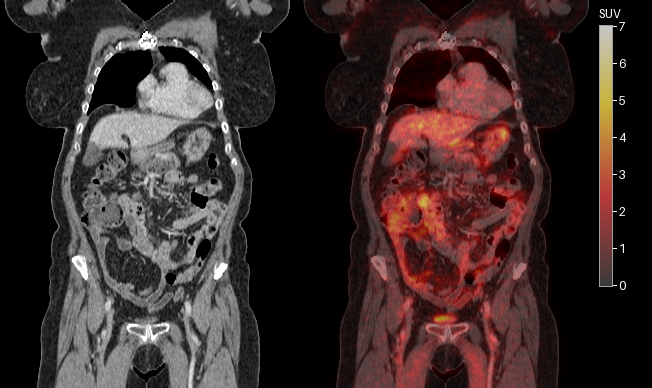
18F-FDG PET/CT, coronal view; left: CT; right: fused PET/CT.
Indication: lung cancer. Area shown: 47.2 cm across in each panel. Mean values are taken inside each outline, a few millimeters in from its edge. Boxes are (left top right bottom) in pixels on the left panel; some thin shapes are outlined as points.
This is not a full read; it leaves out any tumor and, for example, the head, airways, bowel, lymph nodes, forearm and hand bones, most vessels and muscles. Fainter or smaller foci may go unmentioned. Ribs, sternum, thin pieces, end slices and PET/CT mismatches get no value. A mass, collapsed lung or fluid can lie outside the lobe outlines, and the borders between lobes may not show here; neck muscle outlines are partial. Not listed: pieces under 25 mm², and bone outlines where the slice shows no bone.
The plane lies in the front part of the trunk.
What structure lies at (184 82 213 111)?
Myocardium, SUVmean 1.2.
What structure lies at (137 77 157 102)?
Right atrium, SUVmean 1.7.
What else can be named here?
Pancreas: (136 146 179 175); SUVmean 1.2
Right pubic bone: (126 322 147 340); SUVmean 1.4
Left pubic bone: (149 322 169 340); SUVmean 1.4
Sternum: (139 32 157 50)
Left external iliac or femoral artery: (184 300 190 312)
Right iliopsoas: (86 277 104 333); SUVmean 1.0
Right external iliac or femoral vein: (107 307 114 331)
Liver: (88 112 187 149); SUVmean 2.5
Right external iliac or femoral artery: (105 298 111 308)
Urinary bladder: (140 317 156 323)
Gallbladder: (82 142 101 166); SUVmean 1.0
Right upper lobe: (98 51 150 78); SUVmean 0.5
Right ilium: (71 255 87 278); SUVmean 1.1
Right ventricle: (148 64 199 119); SUVmean 1.5
Left external iliac or femoral vein: (181 309 188 329)
Left ilium: (214 261 226 278); SUVmean 1.1
Left iliopsoas: (192 272 213 333); SUVmean 0.9
Left ventricle: (195 92 207 106)
Stomach: (184 127 210 160) and (131 148 153 164); SUVmean 1.9; within 1 cm of its outline or inside it: peak SUV 4.3 in this picture
Left ribs: (176 41 180 44) and (190 51 196 57) and (204 64 208 70) and (212 81 217 89) and (216 99 222 110) and (222 122 227 132) and (225 142 230 153) and (232 159 236 164)
Right middle lobe: (87 79 140 111); SUVmean 0.5
Right ribs: (104 54 111 59) and (94 67 99 76) and (87 84 92 93) and (82 103 87 113) and (77 124 81 132) and (74 142 79 151)
Left upper lobe: outline 159,47 172,47 173,49 183,49 189,52 205,69 212,87 197,78 182,61 169,61 166,59; SUVmean 0.5
On PET there is increased uptake at (137 317 146 320), in or next to the urinary bladder (peak SUV 4.7 in this picture).
There is increased uptake outside the named organs at (120 197 127 205) (peak SUV 4.8 in this picture).